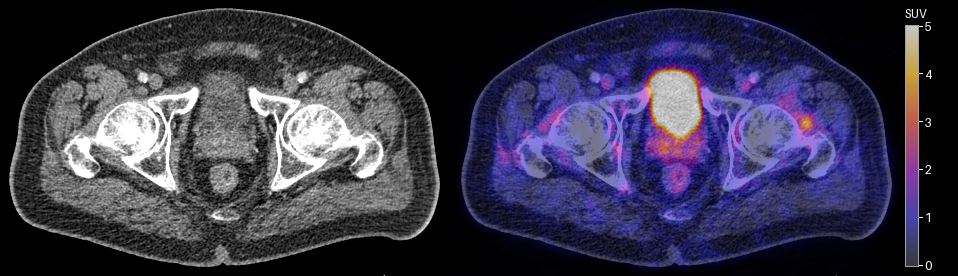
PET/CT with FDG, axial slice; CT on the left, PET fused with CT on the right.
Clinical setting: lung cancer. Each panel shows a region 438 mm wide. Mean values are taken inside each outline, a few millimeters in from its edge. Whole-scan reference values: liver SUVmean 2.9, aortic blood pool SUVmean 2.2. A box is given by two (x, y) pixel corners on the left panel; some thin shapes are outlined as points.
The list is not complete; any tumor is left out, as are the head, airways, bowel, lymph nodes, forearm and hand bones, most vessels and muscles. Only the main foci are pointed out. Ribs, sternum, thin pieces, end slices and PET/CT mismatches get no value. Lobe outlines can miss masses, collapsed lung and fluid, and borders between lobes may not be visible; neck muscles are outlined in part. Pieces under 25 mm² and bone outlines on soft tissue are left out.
Pelvic level.
[{"structure": "urinary bladder", "location": "(201, 75)-(248, 124)", "uptake": "peak above SUV 5, the top of the scale"}, {"structure": "left femoral artery", "location": "(298, 71)-(308, 81)"}, {"structure": "right femoral artery", "location": "(138, 73)-(148, 81)"}, {"structure": "left femoral vein", "location": "(284, 76)-(298, 92)"}, {"structure": "right femoral vein", "location": "(149, 74)-(161, 89)"}, {"structure": "left gluteus maximus", "location": "(247, 167)-(408, 237)", "uptake": "SUVmean 0.6"}, {"structure": "right gluteus maximus", "location": "(45, 170)-(195, 240)", "uptake": "SUVmean 0.7"}, {"structure": "right gluteus medius", "location": "(52, 122)-(66, 149)"}, {"structure": "left iliopsoas", "location": "(313, 71)-(349, 101)", "uptake": "SUVmean 1.0"}, {"structure": "right iliopsoas", "location": "(98, 71)-(131, 95)", "uptake": "SUVmean 0.7"}, {"structure": "left acetabulum, superior pubic ramus and ischium", "location": "outline (250, 87) (266, 95) (298, 101) (295, 112) (285, 120) (284, 139) (325, 159) (315, 171) (276, 191) (271, 191) (279, 163) (276, 124) (251, 105)", "uptake": "SUVmean 0.9"}, {"structure": "right acetabulum, superior pubic ramus and ischium", "location": "outline (193, 87) (199, 90) (195, 103) (174, 117) (170, 124) (169, 171) (175, 188) (167, 189) (131, 169) (122, 158) (149, 146) (164, 132) (159, 113) (154, 112) (147, 101) (153, 97) (178, 95)", "uptake": "SUVmean 0.9"}, {"structure": "coccyx or lowest sacrum", "location": "(211, 210)-(233, 220)"}, {"structure": "left femur", "location": "(287, 104)-(383, 177)", "uptake": "SUVmean 0.7"}, {"structure": "right femur", "location": "(64, 102)-(158, 177)", "uptake": "SUVmean 0.6"}]